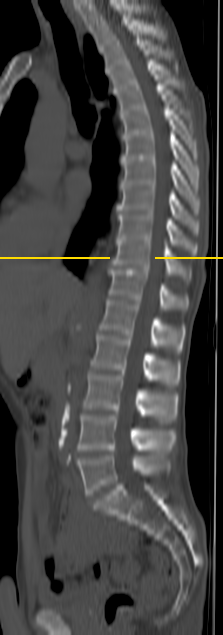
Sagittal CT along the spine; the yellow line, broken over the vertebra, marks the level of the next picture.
The line runs through the body of T11.
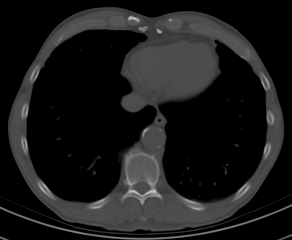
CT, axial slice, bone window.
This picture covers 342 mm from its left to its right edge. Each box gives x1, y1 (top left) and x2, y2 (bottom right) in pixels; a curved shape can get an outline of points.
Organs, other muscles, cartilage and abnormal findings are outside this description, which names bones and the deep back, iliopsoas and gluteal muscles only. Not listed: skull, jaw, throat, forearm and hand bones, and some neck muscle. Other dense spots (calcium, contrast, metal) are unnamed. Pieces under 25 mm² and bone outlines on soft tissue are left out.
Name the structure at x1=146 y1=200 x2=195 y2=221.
Left deep back muscles.
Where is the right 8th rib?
At x1=21 y1=103 x2=27 y2=119.
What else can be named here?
Right 10th rib: x1=37 y1=180 x2=53 y2=198
Right 9th rib: x1=21 y1=136 x2=26 y2=153
Right 11th rib: x1=87 y1=197 x2=110 y2=208
Right deep back muscles: x1=98 y1=200 x2=138 y2=220
Left 9th rib: x1=264 y1=143 x2=270 y2=158
Left 11th rib: x1=177 y1=196 x2=205 y2=210
Left 7th rib: x1=260 y1=73 x2=269 y2=90
T11 vertebra: x1=120 y1=152 x2=161 y2=203
Left 8th rib: x1=267 y1=111 x2=273 y2=124
Left 10th rib: x1=233 y1=182 x2=250 y2=200
Right 7th rib: x1=30 y1=65 x2=38 y2=82